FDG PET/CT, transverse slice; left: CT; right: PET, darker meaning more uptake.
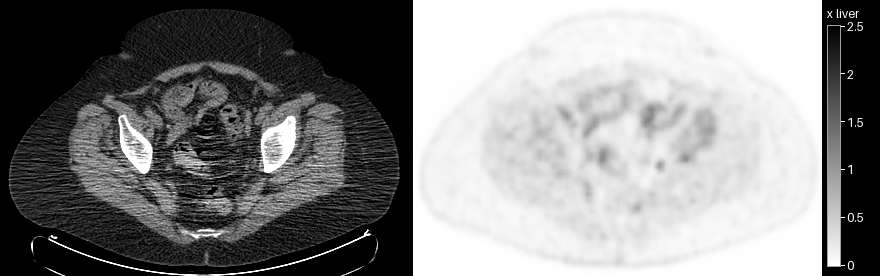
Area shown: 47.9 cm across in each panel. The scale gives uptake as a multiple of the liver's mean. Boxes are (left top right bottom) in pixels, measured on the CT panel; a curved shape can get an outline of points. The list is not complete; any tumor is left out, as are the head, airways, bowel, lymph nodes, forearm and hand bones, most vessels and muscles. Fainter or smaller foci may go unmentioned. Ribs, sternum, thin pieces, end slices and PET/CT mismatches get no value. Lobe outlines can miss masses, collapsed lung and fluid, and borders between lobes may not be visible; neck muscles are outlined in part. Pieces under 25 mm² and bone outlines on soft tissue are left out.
Pelvic level.
Left external iliac or femoral artery: (262 103 271 112). Right external iliac artery at (145 108 152 116). The left external iliac or femoral vein is at (254 110 264 124). Right external iliac vein at (152 114 162 128). The left gluteus maximus is at outline 337,167 340,170 340,180 333,189 285,211 250,235 236,235 241,222 269,195 305,177, mean uptake 0.3 times the liver's. The right gluteus maximus is at outline 77,169 110,177 138,192 165,215 183,238 171,239 95,195 84,186, mean uptake 0.3 times the liver's. The left gluteus medius is at (280 123 340 181), mean uptake 0.3 times the liver's. Right gluteus medius (71 122 134 182): mean uptake 0.4 times the liver's. The left gluteus minimus is at outline 308,120 316,123 311,142 306,152 295,163 286,166, mean uptake 0.3 times the liver's. The right gluteus minimus is at outline 103,116 109,118 115,143 130,166 120,162 105,146 100,132, mean uptake 0.4 times the liver's. The left iliopsoas is at (263 98 307 126), mean uptake 0.4 times the liver's. The right iliopsoas is at (114 103 152 138), mean uptake 0.4 times the liver's. Left ilium and acetabulum (261 116 295 172): mean uptake 0.6 times the liver's. The right ilium is at (118 116 151 173), mean uptake 0.5 times the liver's. Coccyx or lowest sacrum: (182 230 223 237).